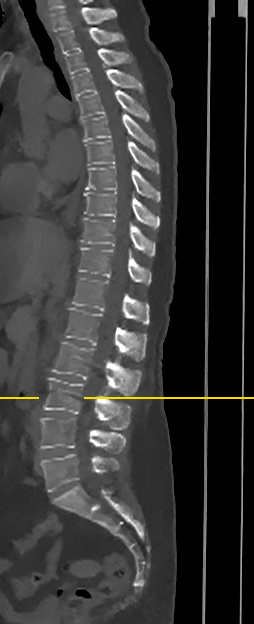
The yellow line on this side view shows where the following axial slice lies.
The slice is at L3.
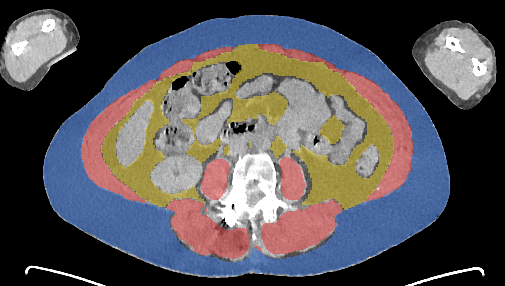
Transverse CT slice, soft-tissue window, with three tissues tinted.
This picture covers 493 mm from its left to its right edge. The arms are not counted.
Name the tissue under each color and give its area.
Yellow: visceral fat, 139 cm²
Red: skeletal muscle, 132 cm²
Blue: subcutaneous fat, 283 cm²